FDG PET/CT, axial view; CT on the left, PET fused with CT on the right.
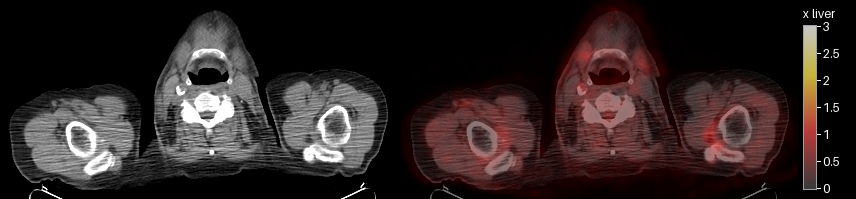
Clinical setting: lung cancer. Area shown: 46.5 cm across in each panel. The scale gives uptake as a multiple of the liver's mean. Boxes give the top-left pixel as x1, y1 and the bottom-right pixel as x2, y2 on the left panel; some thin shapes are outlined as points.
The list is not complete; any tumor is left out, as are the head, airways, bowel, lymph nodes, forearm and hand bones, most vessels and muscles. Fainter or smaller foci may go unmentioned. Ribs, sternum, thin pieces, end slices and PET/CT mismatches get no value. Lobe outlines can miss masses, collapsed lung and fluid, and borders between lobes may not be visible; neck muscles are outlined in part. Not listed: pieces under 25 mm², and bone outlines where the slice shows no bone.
Level of the middle cervical spine.
| Structure | Location | Uptake |
|---|---|---|
| left deep back muscles (part) | x1=217 y1=132 x2=230 y2=144 | - |
| left clavicle | x1=305 y1=147 x2=313 y2=159 | - |
| left humerus | x1=318 y1=105 x2=350 y2=147 | mean uptake 0.2 times the liver's |
| right humerus | x1=66 y1=121 x2=95 y2=157 | mean uptake 0.2 times the liver's |
| left scapula | x1=311 y1=141 x2=341 y2=160 | mean uptake 0.5 times the liver's |
| right scapula | x1=85 y1=151 x2=111 y2=173 | mean uptake 0.3 times the liver's |
| cervical vertebrae (parts of two levels) | x1=194 y1=92 x2=218 y2=109 and outline 225,102 232,105 232,114 216,122 209,128 210,131 201,122 187,122 181,114 183,104 187,104 208,123 216,115 217,110 212,109 214,105 219,108 | mean uptake 0.4 times the liver's |